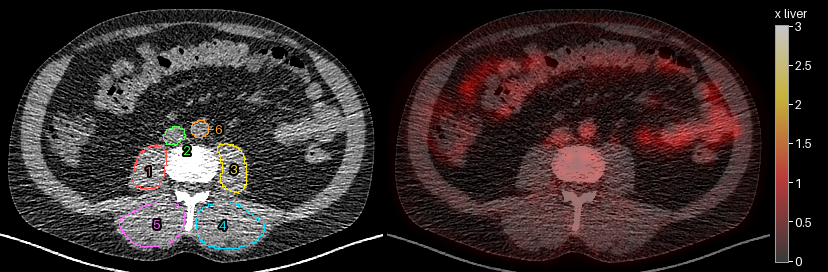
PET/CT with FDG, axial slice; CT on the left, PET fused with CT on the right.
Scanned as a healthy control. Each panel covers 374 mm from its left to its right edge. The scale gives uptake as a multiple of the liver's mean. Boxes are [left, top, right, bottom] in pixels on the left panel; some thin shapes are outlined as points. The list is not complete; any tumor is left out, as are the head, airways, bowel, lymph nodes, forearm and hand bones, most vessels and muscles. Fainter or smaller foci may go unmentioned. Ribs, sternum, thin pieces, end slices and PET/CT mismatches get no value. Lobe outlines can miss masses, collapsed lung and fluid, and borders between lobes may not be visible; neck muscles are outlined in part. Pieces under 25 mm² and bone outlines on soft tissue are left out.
Abdominal level.
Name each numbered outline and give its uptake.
1: right psoas, mean uptake 0.2 times the liver's
2: inferior vena cava, mean uptake 0.6 times the liver's
3: left psoas, mean uptake 0.2 times the liver's
4: left deep back muscles, mean uptake 0.2 times the liver's
5: right deep back muscles, mean uptake 0.2 times the liver's
6: aorta, mean uptake 0.8 times the liver's
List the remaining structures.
Vertebra: [165, 146, 218, 182] and outline 176,192 187,193 190,197 196,193 207,193 206,199 193,204 192,223 189,229 185,229 188,217 187,203 184,200 177,200; mean uptake 0.6 times the liver's